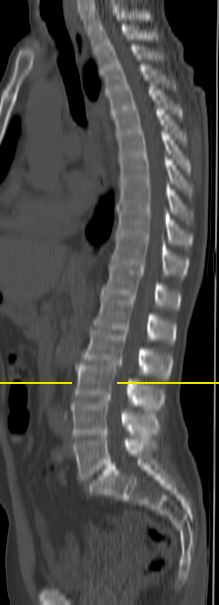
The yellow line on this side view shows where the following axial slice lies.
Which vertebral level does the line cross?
Level: L3.
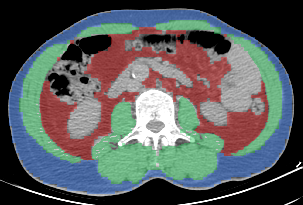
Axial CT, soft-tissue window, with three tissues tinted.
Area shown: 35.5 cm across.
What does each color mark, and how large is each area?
Green: skeletal muscle, 147 cm²
Red: visceral fat, 127 cm²
Blue: subcutaneous fat, 127 cm²